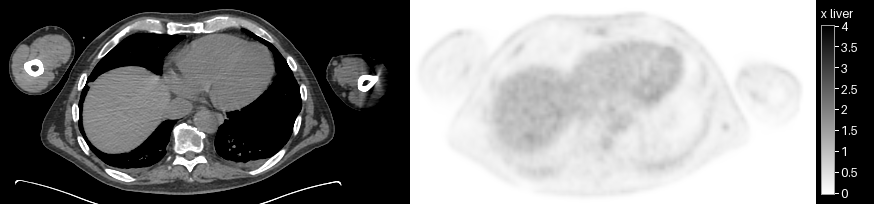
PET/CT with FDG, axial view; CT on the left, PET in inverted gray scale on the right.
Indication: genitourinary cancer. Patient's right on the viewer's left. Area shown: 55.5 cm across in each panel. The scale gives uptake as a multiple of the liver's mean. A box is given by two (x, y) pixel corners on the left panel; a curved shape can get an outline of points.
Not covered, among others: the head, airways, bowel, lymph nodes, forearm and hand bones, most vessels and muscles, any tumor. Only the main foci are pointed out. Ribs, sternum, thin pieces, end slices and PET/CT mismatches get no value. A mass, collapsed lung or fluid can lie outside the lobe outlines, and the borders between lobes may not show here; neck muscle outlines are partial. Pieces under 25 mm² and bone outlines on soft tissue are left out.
Lower chest and upper abdomen.
[{"structure": "liver", "location": "(84, 68)-(168, 151)", "uptake": "mean uptake on this slice 1.0 times the whole liver's mean"}, {"structure": "left lower lobe", "location": "(215, 93)-(299, 164)", "uptake": "mean uptake 0.3 times the liver's"}, {"structure": "right lower lobe", "location": "outline (88, 80) (93, 81) (88, 83) (90, 86) (83, 99) (81, 120) (85, 136) (92, 145) (105, 153) (124, 153) (138, 147) (162, 121) (173, 120) (175, 121) (169, 132) (166, 151) (158, 161) (128, 171) (108, 164) (97, 156) (86, 142) (79, 124) (79, 103)", "uptake": "mean uptake 0.4 times the liver's"}, {"structure": "right middle lobe", "location": "(89, 34)-(183, 79)", "uptake": "mean uptake 0.2 times the liver's"}, {"structure": "left upper lobe", "location": "outline (241, 30) (246, 30) (268, 42) (280, 54) (297, 85) (299, 101) (284, 98) (275, 93) (265, 93) (276, 75) (273, 54) (260, 41)", "uptake": "mean uptake 0.3 times the liver's"}, {"structure": "myocardium", "location": "outline (248, 44) (260, 44) (270, 52) (273, 61) (272, 77) (265, 89) (249, 103) (237, 108) (221, 108) (210, 100) (206, 91) (207, 82) (223, 61)", "uptake": "mean uptake 0.9 times the liver's"}, {"structure": "right atrium", "location": "(164, 69)-(198, 99)", "uptake": "mean uptake 0.9 times the liver's"}, {"structure": "left ventricle", "location": "(214, 49)-(266, 102)", "uptake": "mean uptake 1.0 times the liver's"}, {"structure": "right ventricle", "location": "(175, 35)-(248, 89)", "uptake": "mean uptake 0.8 times the liver's"}, {"structure": "aorta", "location": "(194, 110)-(220, 134)", "uptake": "mean uptake 0.9 times the liver's"}, {"structure": "inferior vena cava", "location": "(162, 98)-(191, 118)", "uptake": "mean uptake 0.8 times the liver's"}, {"structure": "left deep back muscles", "location": "(194, 165)-(230, 179)", "uptake": "mean uptake 0.3 times the liver's"}, {"structure": "right deep back muscles", "location": "(151, 166)-(186, 181)", "uptake": "mean uptake 0.3 times the liver's"}, {"structure": "left humerus", "location": "(358, 75)-(377, 91)", "uptake": "mean uptake 0.2 times the liver's"}, {"structure": "right humerus", "location": "(24, 59)-(43, 76)", "uptake": "mean uptake 0.2 times the liver's"}, {"structure": "sternum", "location": "(171, 23)-(200, 33)"}, {"structure": "vertebra", "location": "(175, 127)-(202, 153) and (173, 157)-(206, 170)", "uptake": "mean uptake 0.6 times the liver's"}, {"structure": "right ribs", "location": "(98, 40)-(112, 57) and (78, 74)-(85, 90) and (72, 104)-(78, 121) and (78, 137)-(89, 155) and (106, 170)-(135, 181)"}, {"structure": "left ribs", "location": "(256, 28)-(272, 42) and (287, 57)-(296, 70) and (300, 85)-(306, 100) and (294, 116)-(300, 135) and outline (280, 151) (283, 151) (283, 155) (270, 167) (253, 174) (249, 172) (258, 170)"}]